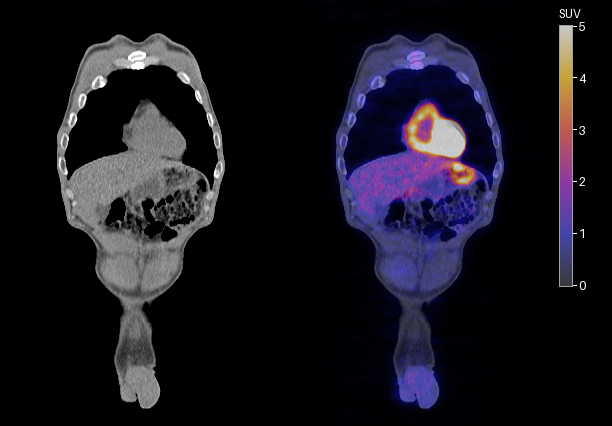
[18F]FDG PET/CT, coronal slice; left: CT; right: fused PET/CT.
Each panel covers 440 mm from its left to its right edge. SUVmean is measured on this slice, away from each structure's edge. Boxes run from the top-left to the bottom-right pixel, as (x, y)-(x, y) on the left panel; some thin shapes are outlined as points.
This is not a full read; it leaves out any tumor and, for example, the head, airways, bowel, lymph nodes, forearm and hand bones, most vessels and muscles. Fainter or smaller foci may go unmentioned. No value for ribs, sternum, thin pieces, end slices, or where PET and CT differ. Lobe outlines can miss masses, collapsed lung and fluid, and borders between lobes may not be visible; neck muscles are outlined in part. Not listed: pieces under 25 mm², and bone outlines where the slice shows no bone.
The plane lies in the front part of the trunk.
The gallbladder is at (96, 205)-(108, 220). Liver (71, 152)-(179, 224): SUVmean 1.6. Left lower lobe at (193, 163)-(214, 183). Right lower lobe at outline (75, 156) (92, 156) (94, 159) (87, 160) (76, 166) (68, 177) (66, 160) (70, 160) and (109, 150)-(117, 153). Right middle lobe, (65, 107)-(133, 159), SUVmean 0.3. Left upper lobe, (139, 66)-(216, 164), SUVmean 0.3. The right upper lobe is at (85, 69)-(139, 108), SUVmean 0.3. Stomach (130, 165)-(197, 204): SUVmean 2.0. Myocardium (160, 126)-(188, 157): peak above SUV 5, the top of the scale. The left ventricle is at (166, 131)-(184, 153), above SUV 5, the top of the scale. The right ventricle is at (129, 103)-(169, 155), SUVmean 4.6. Sternum at (127, 51)-(146, 68). Right ribs: (92, 77)-(101, 87) and (78, 94)-(86, 104) and (69, 114)-(76, 125) and (60, 135)-(66, 145) and (59, 158)-(64, 166). Left ribs: (177, 73)-(188, 83) and (195, 92)-(200, 102) and (207, 114)-(211, 125) and (213, 135)-(221, 147) and (219, 161)-(223, 166).